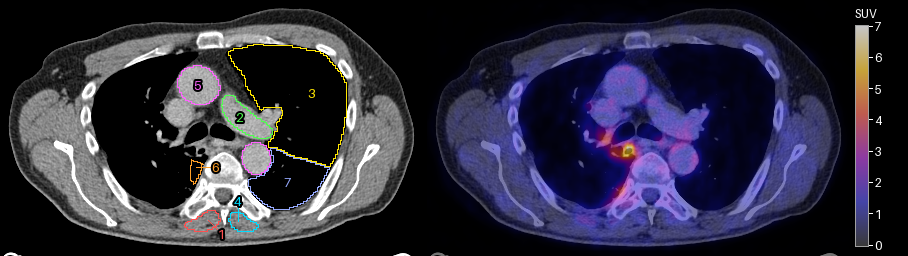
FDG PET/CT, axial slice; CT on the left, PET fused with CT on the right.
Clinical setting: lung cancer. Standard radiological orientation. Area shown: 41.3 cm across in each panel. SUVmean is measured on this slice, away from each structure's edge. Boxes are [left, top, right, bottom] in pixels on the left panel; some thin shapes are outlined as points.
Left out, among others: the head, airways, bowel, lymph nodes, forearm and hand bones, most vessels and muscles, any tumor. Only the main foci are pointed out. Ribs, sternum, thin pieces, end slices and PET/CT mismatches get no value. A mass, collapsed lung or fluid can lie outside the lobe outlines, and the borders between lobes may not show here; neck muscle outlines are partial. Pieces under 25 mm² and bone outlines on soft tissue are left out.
Chest.
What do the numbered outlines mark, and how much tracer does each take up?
1: right deep back muscles, SUVmean 1.2
2: pulmonary artery, SUVmean 1.6
3: left upper lobe, SUVmean 0.4
4: left deep back muscles, SUVmean 1.0
5: aorta, SUVmean 1.6
6: right lower lobe
7: left lower lobe, SUVmean 0.6
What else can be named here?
Right upper lobe: [93, 53, 195, 207]; SUVmean 0.5
Left scapula: outline 371,144 377,145 378,149 362,164 358,181 352,192 319,219 320,213 326,207 339,202 350,191 356,181 357,167 367,147
Right scapula: outline 56,141 72,147 74,173 82,193 115,224 108,225 105,216 81,195 71,175 70,158 55,146
Sternum: [197, 32, 222, 48]
Vertebrae (parts of two levels): [205, 153, 241, 178] and outline 210,184 232,185 238,188 241,197 249,202 261,217 254,220 248,217 240,207 230,204 234,195 233,188 230,186 214,187 213,197 218,204 211,204 199,212 195,218 188,217 188,210 207,195 and [221, 210, 227, 223]; SUVmean 1.8
Right ribs: [125, 48, 158, 66] and [82, 84, 93, 98] and [80, 107, 90, 126] and [87, 133, 98, 154] and outline 104,170 109,171 116,183 126,193 130,206 138,212 130,209 114,194 105,178 and [181, 179, 206, 214]
Left ribs: [265, 36, 284, 44] and [318, 45, 335, 55] and [339, 61, 352, 78] and [347, 101, 355, 130] and outline 339,159 340,172 323,203 315,211 301,214 318,197 325,179 and outline 245,180 250,193 270,211 269,216 262,215 244,196 241,191 241,185
A focus of increased uptake lies in the chest, right of the midline, next to the right upper lobe and the spine, at [172, 133, 211, 161]; peak SUV 6.7 in this picture. A focus of increased uptake lies in the chest, right of the midline, next to a right rib and the right upper lobe, at [188, 184, 198, 197]; peak SUV 4.0 in this picture.